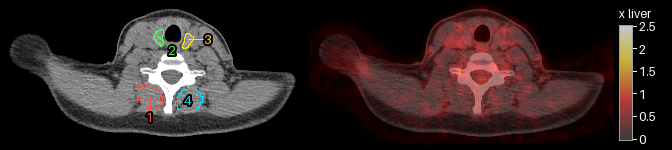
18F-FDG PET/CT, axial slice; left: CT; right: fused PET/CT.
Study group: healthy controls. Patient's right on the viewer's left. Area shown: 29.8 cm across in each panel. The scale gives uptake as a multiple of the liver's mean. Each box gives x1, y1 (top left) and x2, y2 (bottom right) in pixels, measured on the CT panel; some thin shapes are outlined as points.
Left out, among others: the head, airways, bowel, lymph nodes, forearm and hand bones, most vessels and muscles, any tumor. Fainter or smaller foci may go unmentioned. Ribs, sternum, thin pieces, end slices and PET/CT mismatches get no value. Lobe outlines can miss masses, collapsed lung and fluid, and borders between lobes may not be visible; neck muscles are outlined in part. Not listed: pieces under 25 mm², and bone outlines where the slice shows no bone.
The slice passes through the lower neck.
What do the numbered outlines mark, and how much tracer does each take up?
1: right paraspinal muscles (part), about 0.3 x liver
2: right lobe of the thyroid
3: left lobe of the thyroid
4: left paraspinal muscles (part), about 0.4 x liver
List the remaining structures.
Cervical vertebrae (parts of two levels): x1=161 y1=53 x2=182 y2=59 and outline 158,63 168,66 185,63 189,70 204,70 204,74 194,76 193,83 180,86 173,93 171,112 165,111 163,89 157,83 149,82 147,72 140,71 141,67 156,69